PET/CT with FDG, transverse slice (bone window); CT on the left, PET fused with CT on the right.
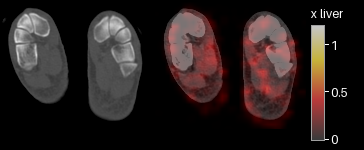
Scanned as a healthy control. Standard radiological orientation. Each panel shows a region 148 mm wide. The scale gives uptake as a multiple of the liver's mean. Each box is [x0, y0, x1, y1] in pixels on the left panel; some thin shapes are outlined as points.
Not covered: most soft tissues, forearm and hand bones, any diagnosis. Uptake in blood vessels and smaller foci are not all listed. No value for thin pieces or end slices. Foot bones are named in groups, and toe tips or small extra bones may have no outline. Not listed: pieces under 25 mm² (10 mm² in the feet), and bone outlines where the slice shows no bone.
The slice passes through the ankles or feet.
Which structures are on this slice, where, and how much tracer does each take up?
| Structure | Location | Uptake |
|---|---|---|
| left tarsal bones | [93, 15, 136, 77] | mean uptake 0.1 times the liver's |
| right tarsal bones | [14, 12, 49, 71] | mean uptake 0.1 times the liver's |